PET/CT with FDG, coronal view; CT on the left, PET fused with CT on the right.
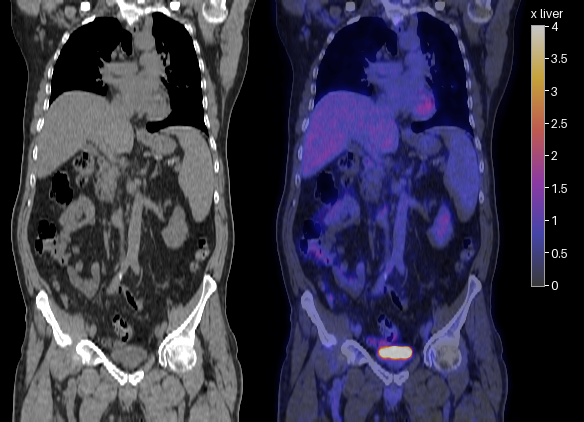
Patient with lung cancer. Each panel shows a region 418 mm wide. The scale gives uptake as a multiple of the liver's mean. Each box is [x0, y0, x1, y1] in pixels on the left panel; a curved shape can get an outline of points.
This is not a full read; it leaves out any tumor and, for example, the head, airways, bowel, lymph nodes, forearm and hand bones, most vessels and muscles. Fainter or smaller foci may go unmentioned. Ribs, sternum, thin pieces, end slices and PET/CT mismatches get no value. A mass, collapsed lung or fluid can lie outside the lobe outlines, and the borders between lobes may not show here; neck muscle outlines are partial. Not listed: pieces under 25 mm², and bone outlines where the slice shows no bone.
The plane lies in the middle of the trunk.
The left adrenal gland is at [151, 166, 157, 177]. The urinary bladder is at [111, 347, 146, 365], peak above 4 times the liver's mean, the top of the scale. Left kidney [162, 206, 187, 246]: mean uptake 0.9 times the liver's. Liver, [37, 91, 133, 177], mean uptake on this slice 1.0 times the whole liver's mean. Left lower lobe, [147, 103, 207, 133], mean uptake 0.3 times the liver's. Right lower lobe at [50, 94, 57, 102]. The right middle lobe is at [51, 69, 106, 93], mean uptake 0.3 times the liver's. Left upper lobe, [152, 13, 202, 108], mean uptake 0.2 times the liver's. Right upper lobe, [53, 19, 120, 74], mean uptake 0.2 times the liver's. The pancreas is at [95, 166, 117, 199], mean uptake 0.6 times the liver's. Spleen [167, 128, 212, 221]: mean uptake 0.7 times the liver's. The stomach is at [141, 134, 174, 155], mean uptake 0.7 times the liver's. The myocardium is at [146, 94, 169, 121]. Left atrium, [118, 75, 155, 112], mean uptake 0.8 times the liver's. Right atrium: [116, 97, 128, 112]. Left ventricle: [151, 100, 157, 112]. Aorta, [127, 194, 142, 258] and [135, 31, 154, 49], mean uptake 0.7 times the liver's. Left common iliac artery: [131, 259, 139, 274]. The left iliac artery is at [161, 322, 166, 327]. The right iliac artery is at outline 124,259 131,259 131,262 121,275 115,290 109,290 111,281 117,272 120,271. Right external iliac artery at [91, 325, 94, 327]. Left external iliac vein: [155, 325, 163, 337]. Right external iliac vein: [88, 328, 96, 337]. Inferior vena cava: [112, 103, 131, 124] and [116, 222, 123, 258]. Portal and splenic vein at outline 91,138 93,138 94,141 100,141 101,144 104,144 106,149 110,150 110,152 115,156 115,162 112,162 112,159 108,158 103,150 100,149 100,147 97,146 97,144 94,143. The pulmonary artery is at [110, 63, 136, 74] and [140, 56, 158, 68], mean uptake 0.8 times the liver's. Left gluteus medius, [210, 294, 223, 346], mean uptake 0.3 times the liver's. The left gluteus minimus is at [200, 303, 214, 352], mean uptake 0.4 times the liver's. The right gluteus minimus is at [39, 313, 42, 324]. Left iliopsoas outline 200,284 202,284 202,293 198,305 192,309 190,315 181,322 179,327 169,333 167,319 171,309 176,309 177,306 183,306 184,303 188,303 200,287 and [185, 363, 203, 396]: mean uptake 0.2 times the liver's. Right iliopsoas [53, 306, 86, 343] and [50, 356, 70, 380]: mean uptake 0.3 times the liver's. Left ilium and acetabulum, outline 205,275 209,275 215,281 215,290 205,300 199,321 193,331 192,346 185,346 184,343 179,343 178,346 171,350 169,355 168,352 166,353 166,365 160,365 158,362 159,347 168,337 168,334 172,334 173,331 180,328 199,305 203,293, mean uptake 0.5 times the liver's. The left pubic body is at [129, 372, 142, 383], mean uptake 0.5 times the liver's. The right acetabulum and pubic bone are at outline 80,341 90,341 94,347 97,347 103,353 108,363 112,363 116,369 124,372 126,375 125,383 120,383 101,362 97,362 96,365 88,365 87,362 82,362 76,349, mean uptake 0.6 times the liver's. Right hip bone, outline 40,291 44,291 46,294 50,312 55,319 57,327 60,328 63,334 67,334 69,338 70,343 67,346 61,346 60,343 57,343 52,325 42,315 41,309 38,308 37,297, mean uptake 0.5 times the liver's. Left clavicle: [171, 3, 178, 8]. Right clavicle at [81, 3, 88, 8]. Left femur [168, 344, 196, 371]: mean uptake 0.2 times the liver's. The right femur is at [75, 353, 79, 358]. The left humerus is at [203, 0, 226, 24], mean uptake 0.2 times the liver's. Vertebrae (parts of two levels): [107, 0, 134, 12] and [138, 0, 143, 2] and [121, 9, 139, 21]. Right ribs at [83, 16, 93, 24] and [62, 34, 68, 43] and [54, 50, 59, 58] and [48, 69, 52, 77] and [46, 84, 50, 93] and [44, 100, 48, 108] and [37, 119, 43, 130] and [33, 147, 36, 158] and [31, 175, 34, 187]. The left ribs are at [143, 6, 169, 15] and [185, 25, 191, 33] and [194, 41, 199, 52] and [199, 59, 203, 71] and [201, 81, 204, 90] and [203, 97, 207, 108] and [204, 116, 209, 127] and [211, 138, 215, 149] and [215, 163, 218, 171] and [214, 191, 218, 202].